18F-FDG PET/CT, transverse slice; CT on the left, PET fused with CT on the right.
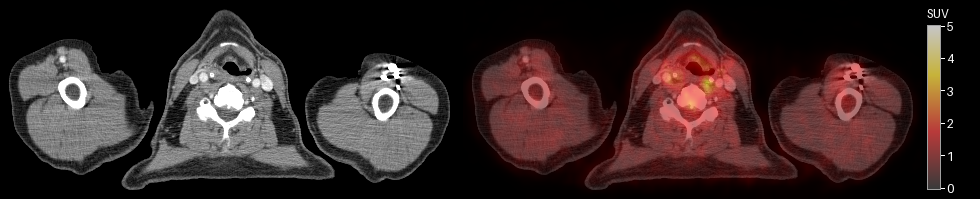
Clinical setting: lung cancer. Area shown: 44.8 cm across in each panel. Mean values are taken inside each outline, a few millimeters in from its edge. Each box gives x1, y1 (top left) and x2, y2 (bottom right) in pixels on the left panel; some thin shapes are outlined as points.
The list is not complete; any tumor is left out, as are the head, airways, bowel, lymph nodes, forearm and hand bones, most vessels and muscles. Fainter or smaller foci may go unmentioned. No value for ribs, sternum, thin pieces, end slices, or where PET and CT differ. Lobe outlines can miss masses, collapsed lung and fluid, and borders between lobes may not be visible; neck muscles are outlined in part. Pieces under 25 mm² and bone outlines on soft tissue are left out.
Middle of the neck.
Left deep back muscles (part) x1=232 y1=128 x2=253 y2=149: SUVmean about 0.9. The right deep back muscles (part) are at x1=197 y1=130 x2=211 y2=146. Left humerus x1=373 y1=87 x2=398 y2=120: SUVmean about 1.2. Right humerus, x1=58 y1=77 x2=86 y2=108, SUVmean about 1.1. The cervical vertebrae (parts of two levels) are at x1=217 y1=84 x2=242 y2=107 and outline 202,99 207,99 204,103 210,104 216,115 225,122 235,119 240,111 249,107 253,108 255,113 248,119 240,118 228,128 225,135 225,128 216,119 197,112 and x1=236 y1=100 x2=242 y2=109, SUVmean about 1.9.